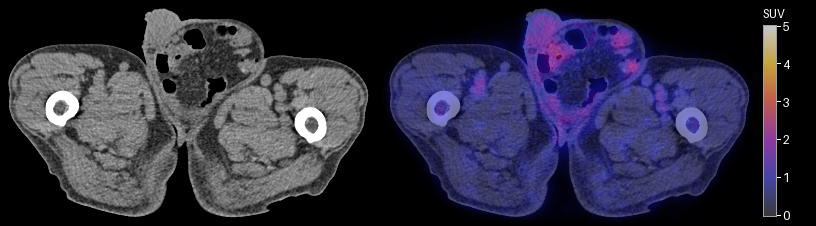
18F-FDG PET/CT, axial slice; CT on the left, PET fused with CT on the right.
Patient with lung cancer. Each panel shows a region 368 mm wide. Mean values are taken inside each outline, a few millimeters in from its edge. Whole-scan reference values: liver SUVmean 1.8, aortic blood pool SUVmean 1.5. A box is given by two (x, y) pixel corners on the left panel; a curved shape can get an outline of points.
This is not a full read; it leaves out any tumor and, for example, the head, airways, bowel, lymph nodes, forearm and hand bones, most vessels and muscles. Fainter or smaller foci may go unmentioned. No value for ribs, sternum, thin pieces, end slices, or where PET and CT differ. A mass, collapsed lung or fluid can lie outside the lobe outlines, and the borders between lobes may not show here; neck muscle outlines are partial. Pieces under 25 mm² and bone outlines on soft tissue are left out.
Upper thighs.
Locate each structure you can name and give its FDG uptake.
Left gluteus maximus, (229, 156)-(316, 199), mean SUV 0.5. Right gluteus maximus (55, 141)-(133, 200): mean SUV 0.5. Left femur, (294, 107)-(326, 142), mean SUV 0.8. Right femur (45, 91)-(78, 126): mean SUV 1.0.